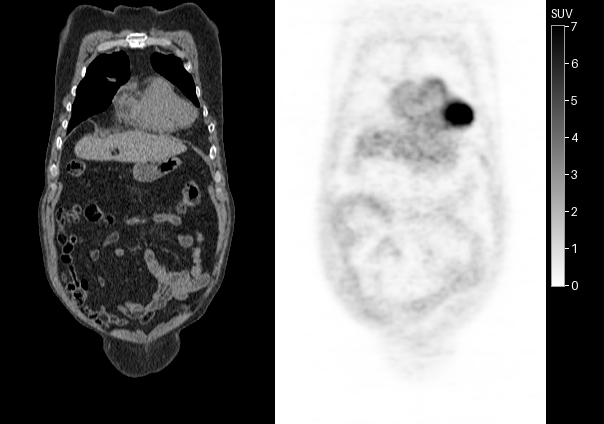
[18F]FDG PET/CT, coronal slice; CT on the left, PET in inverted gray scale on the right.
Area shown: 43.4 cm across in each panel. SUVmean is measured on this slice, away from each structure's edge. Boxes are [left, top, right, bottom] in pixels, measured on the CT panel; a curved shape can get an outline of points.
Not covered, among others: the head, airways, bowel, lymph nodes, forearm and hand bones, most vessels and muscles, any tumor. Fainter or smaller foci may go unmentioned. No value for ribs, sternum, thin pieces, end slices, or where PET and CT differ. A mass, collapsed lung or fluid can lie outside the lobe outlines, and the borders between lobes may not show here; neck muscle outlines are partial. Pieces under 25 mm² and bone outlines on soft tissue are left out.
The plane lies in the front part of the trunk.
Outlined structures:
- Liver: [74, 131, 185, 162]; mean SUV 2.2
- Middle lobe of the right lung: [68, 83, 119, 130]; mean SUV 0.4
- Upper lobe of the left lung: [151, 53, 198, 106]; mean SUV 0.2
- Upper lobe of the right lung: [79, 53, 128, 85]; mean SUV 0.4
- Stomach with its contents: [131, 156, 180, 183]; mean SUV 1.3
- Heart muscle: [166, 99, 197, 128]; mean SUV 6.9
- Right atrium: [117, 99, 128, 117]
- Left ventricle: [178, 107, 191, 123]
- Right ventricle: [129, 77, 178, 132]; mean SUV 2.5
- Sternum: [126, 34, 146, 48]
- Right ribs: [82, 68, 84, 76] and [71, 86, 75, 95] and [67, 103, 70, 110] and [62, 120, 66, 128] and [56, 137, 60, 147] and [49, 165, 55, 170]
- Left ribs: [186, 64, 189, 72] and [196, 86, 199, 97] and [203, 107, 207, 115] and [208, 124, 213, 132] and [210, 146, 215, 157]